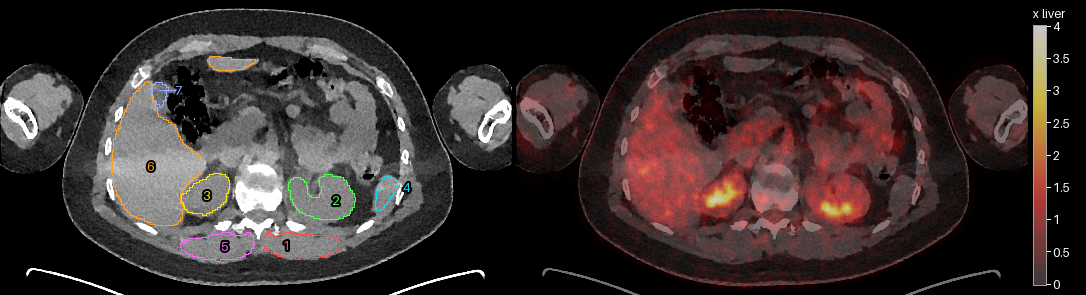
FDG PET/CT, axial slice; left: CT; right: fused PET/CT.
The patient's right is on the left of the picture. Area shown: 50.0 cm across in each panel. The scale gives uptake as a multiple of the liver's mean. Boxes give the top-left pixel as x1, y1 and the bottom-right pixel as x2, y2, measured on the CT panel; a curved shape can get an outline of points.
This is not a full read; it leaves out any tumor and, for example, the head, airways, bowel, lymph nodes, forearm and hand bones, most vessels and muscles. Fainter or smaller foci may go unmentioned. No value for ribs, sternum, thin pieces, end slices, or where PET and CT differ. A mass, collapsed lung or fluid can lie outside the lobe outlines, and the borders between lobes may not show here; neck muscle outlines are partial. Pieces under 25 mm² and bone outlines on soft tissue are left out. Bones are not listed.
Abdominal level.
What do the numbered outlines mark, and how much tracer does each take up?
1: left deep back muscles, mean uptake 0.2 times the liver's
2: left kidney, mean uptake 1.5 times the liver's
3: right kidney, mean uptake 2.2 times the liver's
4: spleen
5: right deep back muscles, mean uptake 0.3 times the liver's
6: liver, mean uptake on this slice 1.0 times the whole liver's mean
7: gallbladder, mean uptake 0.4 times the liver's
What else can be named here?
Pancreas: x1=219 y1=107 x2=263 y2=141; mean uptake 0.8 times the liver's
Stomach: x1=275 y1=68 x2=287 y2=80
Aorta: x1=256 y1=142 x2=278 y2=162; mean uptake 0.8 times the liver's
Inferior vena cava: x1=219 y1=147 x2=243 y2=167; mean uptake 0.6 times the liver's
On PET there is increased uptake at x1=305 y1=202 x2=335 y2=216, in or next to the left kidney (peak uptake 3.9 times the liver's mean). Increased uptake in or close to the right kidney lies at x1=190 y1=182 x2=223 y2=206; peak over 4 x liver, where the scale ends.